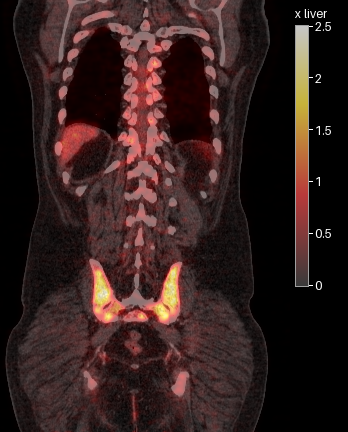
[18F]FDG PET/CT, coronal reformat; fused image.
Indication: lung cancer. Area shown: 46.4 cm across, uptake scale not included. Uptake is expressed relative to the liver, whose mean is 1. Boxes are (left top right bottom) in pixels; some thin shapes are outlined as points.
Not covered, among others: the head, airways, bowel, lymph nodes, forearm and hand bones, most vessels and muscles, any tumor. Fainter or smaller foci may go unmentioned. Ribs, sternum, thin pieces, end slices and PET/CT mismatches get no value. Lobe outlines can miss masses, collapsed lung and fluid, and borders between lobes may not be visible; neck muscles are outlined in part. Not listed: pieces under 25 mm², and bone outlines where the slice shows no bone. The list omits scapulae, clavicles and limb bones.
The plane lies in the back part of the trunk.
[{"structure": "liver", "location": "(61 124 99 163)", "uptake": "mean uptake on this slice 0.8 times the whole liver's mean"}, {"structure": "lower lobe of the left lung", "location": "(162 38 210 141)", "uptake": "about 0.2 x liver"}, {"structure": "lower lobe of the right lung", "location": "(65 31 122 136)", "uptake": "about 0.1 x liver"}, {"structure": "upper lobe of the right lung", "location": "(93 29 106 36)"}, {"structure": "left paraspinal muscles", "location": "(142 184 179 295) and (148 0 170 30)", "uptake": "about 0.2 x liver"}, {"structure": "right paraspinal muscles", "location": "(92 167 133 294) and (120 0 142 29)", "uptake": "about 0.2 x liver"}, {"structure": "left gluteus maximus", "location": "(185 290 248 431)", "uptake": "about 0.1 x liver"}, {"structure": "right gluteus maximus", "location": "(23 285 87 431)", "uptake": "about 0.1 x liver"}, {"structure": "left gluteus medius", "location": "(179 265 199 304)", "uptake": "about 0.1 x liver"}, {"structure": "right gluteus medius", "location": "(78 264 92 299)", "uptake": "about 0.2 x liver"}, {"structure": "left pelvic bone", "location": "(161 262 180 321) and (172 371 188 395)", "uptake": "about 1.6 x liver"}, {"structure": "right pelvic bone", "location": "(89 259 111 318) and (84 371 95 389)", "uptake": "about 1.6 x liver"}, {"structure": "sacrum and coccyx", "location": "outline 134,289 138,291 143,300 149,300 150,298 152,298 152,302 160,300 168,311 168,323 159,321 159,315 153,309 143,309 137,304 132,307 118,309 116,312 118,319 116,320 105,322 101,319 103,318 103,309 112,301 112,295 118,302 121,302 130,297 and (122 310 146 320) and (131 364 136 367)", "uptake": "about 1.3 x liver"}, {"structure": "vertebrae (parts of 15 levels)", "location": "(143 8 146 16) and (140 19 148 30) and (121 25 130 33) and (157 27 166 36) and (131 32 154 43) and (127 42 140 50) and (147 43 160 52) and (147 56 152 70) and (131 57 136 69) and (131 77 136 90) and (147 77 151 90) and (131 94 136 106) and (147 94 151 104) and (128 112 135 124) and (147 112 156 132) and (145 127 161 153) and (122 128 140 155) and (127 154 132 163) and (153 154 160 163) and (131 161 152 175) and (152 170 157 183) and (127 171 131 178) and (165 178 170 184) and (131 180 150 200) and (124 193 128 199) and (151 193 155 201) and (169 197 175 205) and (136 203 150 224) and (126 216 130 224) and (151 216 155 224) and (168 225 174 233) and (135 228 142 244) and (134 253 140 267) and (134 273 138 286)", "uptake": "about 0.6 x liver"}, {"structure": "right ribs", "location": "(82 11 111 24) and (108 22 121 31) and (74 31 87 42) and (120 37 128 47) and (68 49 77 60) and (125 55 130 66) and (63 67 71 80) and (124 72 130 85) and (59 86 66 98) and (124 89 130 101) and (123 107 130 119) and (59 109 64 123) and (118 132 125 140) and (56 141 61 154) and (104 160 118 172) and (63 171 67 183) and (76 185 86 194)"}, {"structure": "left ribs", "location": "(168 26 207 39) and (160 39 170 49) and (202 47 212 59) and (154 57 160 67) and (206 66 214 78) and (153 72 160 85) and (209 85 217 97) and (153 88 160 100) and (154 108 161 118) and (211 109 217 123) and (159 132 168 141) and (213 139 219 153) and (165 161 174 171) and (209 169 215 181) and (200 191 205 196)"}]